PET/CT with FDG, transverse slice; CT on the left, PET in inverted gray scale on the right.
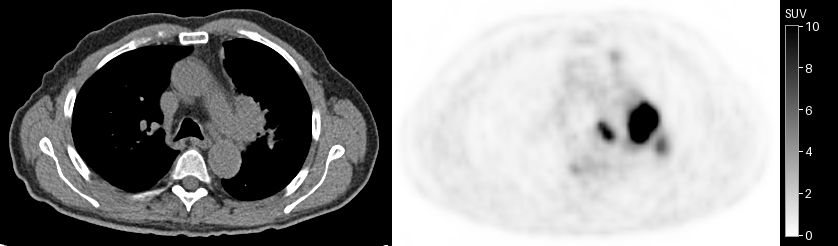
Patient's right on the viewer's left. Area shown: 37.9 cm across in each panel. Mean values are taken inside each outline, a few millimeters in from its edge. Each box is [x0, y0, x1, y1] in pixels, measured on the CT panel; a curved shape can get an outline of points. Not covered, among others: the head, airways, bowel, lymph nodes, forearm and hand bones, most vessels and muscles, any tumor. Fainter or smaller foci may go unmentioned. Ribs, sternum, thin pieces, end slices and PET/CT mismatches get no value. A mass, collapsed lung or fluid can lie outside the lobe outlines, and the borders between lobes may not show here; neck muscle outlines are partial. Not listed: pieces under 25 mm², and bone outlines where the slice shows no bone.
The slice passes through the chest.
| Structure | Location | Uptake |
|---|---|---|
| left lower lobe | [221, 161, 291, 200] | SUVmean 0.8 |
| right lower lobe | outline 175,155 167,171 147,188 128,191 109,182 136,177 | - |
| left upper lobe | [224, 40, 311, 177] | SUVmean 0.6 |
| right upper lobe | [72, 46, 191, 180] | SUVmean 0.6 |
| aorta | [172, 60, 210, 96] and [208, 140, 240, 177] | SUVmean 1.7 |
| pulmonary artery | [209, 93, 247, 140] | - |
| left deep back muscles | [194, 198, 227, 220] | SUVmean 0.8 |
| right deep back muscles | [152, 195, 183, 217] | SUVmean 1.0 |
| left scapula | outline 335,145 341,146 343,153 329,162 322,182 288,212 285,212 287,206 307,194 320,181 325,171 328,154 | - |
| right scapula | outline 43,138 47,138 51,143 63,176 79,192 94,200 97,206 75,191 60,176 54,159 40,147 | - |
| sternum | [179, 32, 207, 44] | - |
| vertebra | [174, 150, 208, 180] and [172, 187, 207, 209] | SUVmean 2.4 |
| right ribs | [97, 44, 134, 68] and [64, 90, 74, 117] and [69, 147, 88, 180] | - |
| left ribs | [254, 35, 299, 74] and [312, 112, 319, 140] and [286, 170, 307, 196] | - |
Focal uptake in the left lung field, in or next to the left upper lobe, at [234, 98, 275, 154]: peak above SUV 10, the top of the scale. Focal uptake in the chest, left of the midline, next to the pulmonary artery and the aorta, at [204, 120, 223, 142]: peak above SUV 10, the top of the scale.